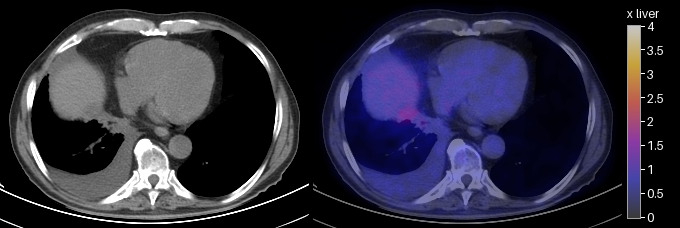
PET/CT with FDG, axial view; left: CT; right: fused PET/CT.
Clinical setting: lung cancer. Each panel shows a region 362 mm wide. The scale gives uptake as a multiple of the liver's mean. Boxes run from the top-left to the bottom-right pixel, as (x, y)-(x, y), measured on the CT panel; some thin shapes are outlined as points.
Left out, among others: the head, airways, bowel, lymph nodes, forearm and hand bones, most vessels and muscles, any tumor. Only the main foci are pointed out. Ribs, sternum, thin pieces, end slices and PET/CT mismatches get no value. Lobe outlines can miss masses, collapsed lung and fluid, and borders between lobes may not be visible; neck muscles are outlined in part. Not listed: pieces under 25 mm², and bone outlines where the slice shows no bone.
Level of the lung bases and upper abdomen.
Liver (50, 59)-(104, 116): here 1.0 times the whole liver's mean. The lower lobe of the left lung is at (178, 82)-(275, 195), about 0.2 x liver. Lower lobe of the right lung, outline (44, 78) (46, 101) (42, 102) (49, 115) (63, 126) (73, 125) (80, 134) (91, 132) (96, 135) (93, 140) (90, 136) (87, 139) (82, 138) (89, 142) (82, 149) (63, 152) (74, 160) (80, 154) (85, 156) (88, 153) (92, 156) (95, 146) (99, 144) (98, 149) (110, 149) (102, 144) (103, 140) (108, 145) (120, 142) (105, 166) (80, 173) (52, 165) (43, 158) (34, 137) (32, 120) (35, 96), about 0.4 x liver. The upper lobe of the left lung is at (217, 31)-(268, 92), about 0.1 x liver. Heart muscle: outline (195, 51) (203, 52) (211, 58) (216, 70) (216, 82) (207, 107) (197, 116) (183, 119) (179, 114) (196, 106) (206, 93) (211, 77) (207, 60) (202, 57) (191, 59) (159, 94) (156, 86) (180, 59). Left atrium, (148, 97)-(177, 121), about 0.7 x liver. The right atrium is at (114, 62)-(154, 111), about 0.8 x liver. The left ventricle is at (160, 58)-(210, 114), about 0.7 x liver. Right ventricle, (132, 40)-(195, 86), about 0.7 x liver. Aorta (168, 135)-(191, 158): about 0.7 x liver. The IVC is at (121, 107)-(135, 113). Left paraspinal muscles (157, 193)-(188, 208): about 0.4 x liver. Right paraspinal muscles, (119, 193)-(148, 208), about 0.4 x liver. Sternum at (146, 26)-(166, 34). Vertebrae (parts of two levels), (134, 145)-(168, 190) and (149, 191)-(157, 203), about 0.6 x liver. The right ribs are at (57, 36)-(78, 53) and (27, 82)-(34, 108) and (30, 143)-(48, 178) and outline (135, 171) (138, 174) (138, 180) (126, 196) (110, 202) (103, 201) (129, 181). The left ribs are at (249, 44)-(268, 69) and (273, 104)-(281, 137) and outline (263, 167) (256, 180) (244, 192) (230, 201) (222, 202) and outline (171, 171) (174, 172) (174, 177) (181, 186) (189, 192) (189, 197) (179, 194) (170, 184) (168, 177).